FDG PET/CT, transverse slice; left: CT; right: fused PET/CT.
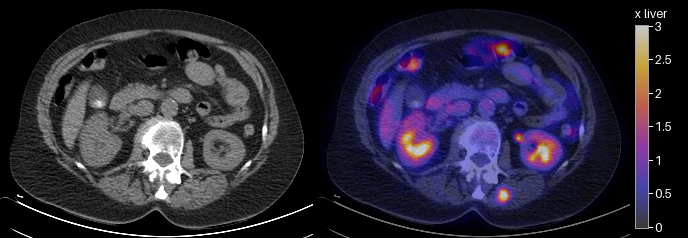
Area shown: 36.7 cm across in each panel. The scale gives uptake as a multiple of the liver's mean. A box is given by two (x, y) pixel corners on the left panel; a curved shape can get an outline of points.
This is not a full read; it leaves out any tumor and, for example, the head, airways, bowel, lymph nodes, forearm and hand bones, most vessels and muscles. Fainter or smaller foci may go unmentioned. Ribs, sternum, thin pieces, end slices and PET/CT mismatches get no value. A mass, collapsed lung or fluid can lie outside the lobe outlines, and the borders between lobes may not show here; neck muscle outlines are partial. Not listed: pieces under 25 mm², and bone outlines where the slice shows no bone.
Abdominal level.
Gallbladder: (88, 87)-(107, 100). Left kidney, (202, 129)-(245, 169), about 1.6 x liver. Right kidney, (80, 114)-(121, 166), about 2.0 x liver. Liver (62, 86)-(86, 148): mean uptake on this slice 0.9 times the whole liver's mean. Pancreas, (127, 83)-(158, 99), about 0.7 x liver. Aorta, (160, 99)-(177, 116), about 0.8 x liver. The IVC is at (131, 100)-(153, 114), about 0.9 x liver. The left paraspinal muscles are at (168, 179)-(221, 208), about 0.3 x liver away from the focus. The right paraspinal muscles are at (101, 172)-(153, 203), about 0.3 x liver. The left psoas muscle is at (184, 143)-(192, 166). The right psoas muscle is at (133, 141)-(141, 158). Vertebrae (parts of two levels), (139, 124)-(189, 183) and (151, 172)-(155, 179) and (167, 173)-(172, 182) and (155, 187)-(166, 198), about 0.7 x liver. Right rib: (76, 163)-(84, 168). Left ribs at (263, 126)-(266, 140) and (242, 162)-(250, 169).
Increased uptake in or close to the left kidney lies at (199, 135)-(203, 139) and (213, 143)-(232, 161); highest among them: peak above the display maximum of 3 x liver. On PET there is increased uptake at (85, 132)-(113, 157), in or next to the right kidney (peak above the display maximum of 3 x liver).
There is a focus of increased uptake in the left paraspinal muscles (peak above the display maximum of 3 x liver), at (182, 190)-(191, 200).
Further areas of uptake in the abdomen or pelvis: (179, 44)-(190, 53); peak above the display maximum of 3 x liver.